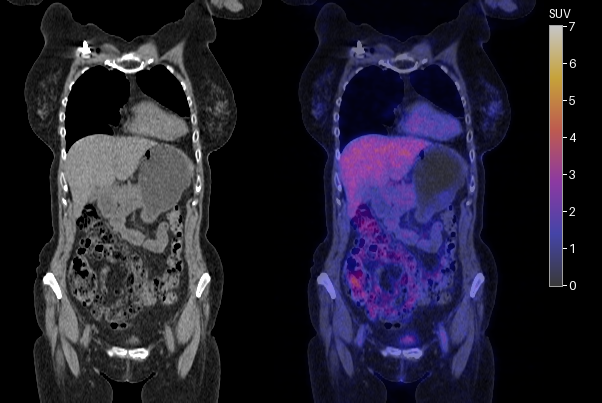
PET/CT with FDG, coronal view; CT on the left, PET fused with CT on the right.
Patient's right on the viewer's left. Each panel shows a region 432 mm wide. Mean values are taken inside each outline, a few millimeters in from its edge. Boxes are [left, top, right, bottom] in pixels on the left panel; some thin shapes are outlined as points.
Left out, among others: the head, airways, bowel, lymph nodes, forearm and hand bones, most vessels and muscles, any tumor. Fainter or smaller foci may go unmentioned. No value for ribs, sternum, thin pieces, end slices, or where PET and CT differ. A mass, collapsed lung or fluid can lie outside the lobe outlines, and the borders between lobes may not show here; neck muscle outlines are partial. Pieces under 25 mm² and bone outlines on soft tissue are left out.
The plane lies in the front part of the trunk.
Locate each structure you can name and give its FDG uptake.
Structures:
- Bladder: [132, 339, 136, 342]
- Gallbladder: [90, 187, 100, 200]
- Liver: [65, 135, 155, 216]; mean SUV 2.6
- Lower lobe of the right lung: [65, 114, 111, 149]; mean SUV 0.3
- Middle lobe of the right lung: [65, 92, 125, 125]; mean SUV 0.3
- Upper lobe of the left lung: [137, 66, 188, 115]; mean SUV 0.3
- Upper lobe of the right lung: [70, 66, 127, 98]; mean SUV 0.3
- Pancreas: [114, 184, 139, 205]; mean SUV 1.8
- Stomach with its contents: [138, 144, 190, 220] and [100, 204, 114, 216]; mean SUV 0.6
- Heart muscle: [163, 114, 187, 136]
- Right ventricle: [128, 101, 174, 140]; mean SUV 1.6
- Left external iliac or femoral artery: [164, 322, 174, 351]
- Right external iliac or femoral artery: [81, 324, 89, 346]
- Left external iliac or femoral vein: [164, 336, 169, 348]
- Right gluteus minimus: [51, 291, 52, 297]
- Left iliopsoas muscle: [177, 289, 195, 344]; mean SUV 1.0
- Right iliopsoas muscle: [62, 298, 78, 342]; mean SUV 1.0
- Left iliac bone: [195, 272, 209, 297]; mean SUV 1.4
- Left pubic bone near the pubic tubercle: [128, 347, 147, 357]
- Right iliac bone: [43, 272, 61, 299]; mean SUV 1.3
- Right pubic bone near the pubic tubercle: [108, 347, 125, 355]
- Sternum: [113, 54, 143, 72]
- Right ribs: [81, 67, 87, 72] and [69, 82, 72, 87] and [62, 97, 66, 106] and [59, 112, 64, 119] and [60, 127, 64, 136] and [60, 148, 64, 158] and [60, 172, 66, 188]
- Left ribs: [168, 67, 172, 72] and [181, 82, 185, 89] and [188, 97, 190, 106] and [191, 114, 195, 123] and [194, 131, 198, 141] and [195, 148, 199, 160] and [196, 174, 200, 188]